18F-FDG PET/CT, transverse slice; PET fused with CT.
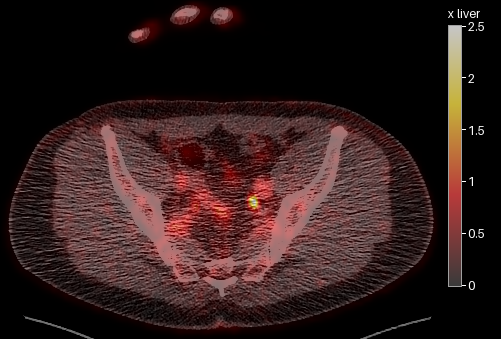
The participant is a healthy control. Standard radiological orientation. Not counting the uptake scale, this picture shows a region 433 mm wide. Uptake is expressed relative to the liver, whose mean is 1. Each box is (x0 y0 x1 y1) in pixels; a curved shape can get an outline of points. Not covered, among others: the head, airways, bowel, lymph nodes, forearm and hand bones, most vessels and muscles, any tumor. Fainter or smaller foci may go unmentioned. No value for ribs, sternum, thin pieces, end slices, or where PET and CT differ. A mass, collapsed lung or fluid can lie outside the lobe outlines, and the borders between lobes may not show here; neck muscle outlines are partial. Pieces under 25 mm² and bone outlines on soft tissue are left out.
Pelvic level.
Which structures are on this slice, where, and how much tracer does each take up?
Structures:
Left external iliac artery: (256 175 265 183)
Right external iliac artery: (173 167 182 177)
Left external iliac vein: (255 181 269 196)
Right external iliac vein: (173 178 185 191)
Left deep back muscles: (235 284 248 296)
Right deep back muscles: (198 284 214 294)
Left gluteus maximus: (264 234 379 300); mean uptake 0.2 times the liver's
Right gluteus maximus: (66 234 180 302); mean uptake 0.2 times the liver's
Left gluteus medius: (307 144 386 248); mean uptake 0.2 times the liver's
Right gluteus medius: (55 141 138 248); mean uptake 0.2 times the liver's
Left gluteus minimus: (321 138 360 211); mean uptake 0.2 times the liver's
Right gluteus minimus: outline 92,135 102,143 109,182 131,222 116,214 99,196 87,157 86,141; mean uptake 0.2 times the liver's
Left iliopsoas: (270 127 331 193); mean uptake 0.2 times the liver's
Right iliopsoas: (116 130 169 193); mean uptake 0.2 times the liver's
Left ilium: outline 337,126 343,127 346,136 340,143 336,177 331,189 286,246 279,260 272,263 269,243 281,201 315,176 332,143 330,132; mean uptake 0.4 times the liver's
Right ilium: outline 104,126 109,126 114,134 129,174 159,198 166,236 171,243 169,262 161,259 155,243 136,225 126,204 113,188 106,143 101,134; mean uptake 0.4 times the liver's
Sacrum: outline 266,243 268,243 268,254 269,255 268,257 269,260 271,261 271,265 269,266 269,268 267,268 263,272 262,279 260,280 244,280 241,277 246,273 247,269 249,268 247,266 249,264 246,263 245,260 243,262 240,262 237,265 232,267 231,274 233,277 235,277 237,279 235,280 234,283 230,283 229,285 227,285 223,289 223,293 225,294 223,296 221,296 219,288 216,288 214,285 212,285 211,283 209,283 206,280 203,279 204,277 206,277 209,274 209,269 205,265 203,265 203,263 208,263 209,261 212,260 222,260 223,258 228,258 229,257 232,258 233,261 248,260 249,258 254,258 255,255 259,255 260,252 264,248 263,246 264,244 and (170 246 199 280); mean uptake 0.5 times the liver's